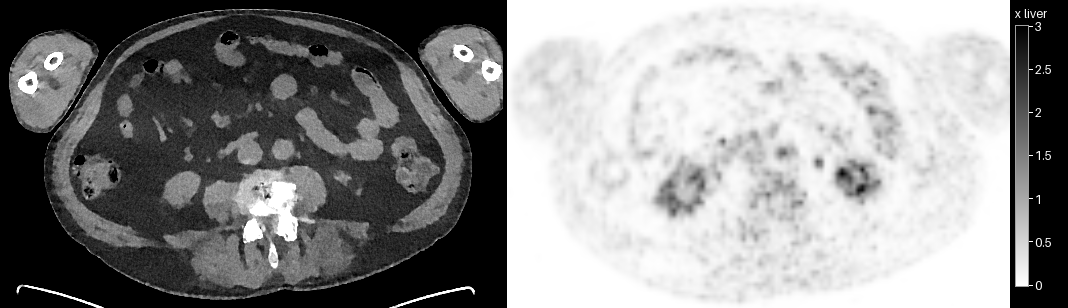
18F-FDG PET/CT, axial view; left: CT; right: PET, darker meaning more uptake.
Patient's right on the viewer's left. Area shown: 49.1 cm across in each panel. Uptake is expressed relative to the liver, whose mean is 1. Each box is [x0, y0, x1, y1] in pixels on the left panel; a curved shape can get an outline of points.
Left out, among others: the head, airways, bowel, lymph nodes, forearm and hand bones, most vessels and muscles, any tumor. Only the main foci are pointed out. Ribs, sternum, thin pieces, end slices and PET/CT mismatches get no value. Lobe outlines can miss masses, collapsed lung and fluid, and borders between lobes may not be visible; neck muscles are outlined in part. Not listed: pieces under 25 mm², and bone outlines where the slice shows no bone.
Abdomen.
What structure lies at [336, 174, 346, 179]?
Left kidney.
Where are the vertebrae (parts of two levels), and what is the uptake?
Outline 269,181 293,184 296,199 290,213 314,221 300,219 294,239 291,240 288,223 279,222 281,214 249,211 257,201 268,197 268,186 262,184 268,186 and [243, 218, 256, 242] and [277, 223, 290, 240] and [249, 226, 262, 240] and [268, 244, 278, 267]; mean uptake 0.6 times the liver's.
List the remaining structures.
Right kidney: [164, 171, 199, 204]
Left psoas: [291, 167, 324, 211]; mean uptake 0.1 times the liver's
Left deep back muscles: [282, 228, 348, 279]; mean uptake 0.3 times the liver's
Inferior vena cava: [238, 142, 262, 164]; mean uptake 0.7 times the liver's
Right psoas: [203, 181, 236, 220]; mean uptake 0.2 times the liver's
Aorta: [272, 139, 294, 159]; mean uptake 0.9 times the liver's
Right deep back muscles: [195, 240, 267, 283]; mean uptake 0.3 times the liver's
On PET there is increased uptake at [331, 169, 343, 180], in or next to the left kidney (peak uptake 2.9 times the liver's mean).
There is also increased uptake at [349, 184, 358, 194] (peak uptake 2.8 times the liver's mean).